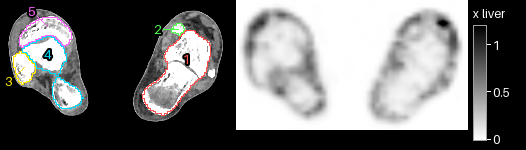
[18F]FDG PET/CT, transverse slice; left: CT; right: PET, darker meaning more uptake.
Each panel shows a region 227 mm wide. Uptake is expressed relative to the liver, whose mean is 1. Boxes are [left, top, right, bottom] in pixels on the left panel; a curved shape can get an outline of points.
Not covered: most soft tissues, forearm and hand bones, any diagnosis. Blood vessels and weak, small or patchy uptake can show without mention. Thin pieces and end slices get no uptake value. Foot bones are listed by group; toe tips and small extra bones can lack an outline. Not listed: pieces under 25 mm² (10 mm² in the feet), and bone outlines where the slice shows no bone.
The slice passes through the ankles or feet.
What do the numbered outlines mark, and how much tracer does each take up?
1: left tarsal bones, mean uptake 0.1 times the liver's
2: left tibia
3: right fibula, mean uptake 0.1 times the liver's
4: right tarsal bones, mean uptake 0.1 times the liver's
5: right tibia, mean uptake 0.1 times the liver's
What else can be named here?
Left fibula: [207, 68, 215, 78]
Focal uptake in the left ankle or foot, at [201, 19, 212, 27]: peak above 1.2 times the liver's mean, the top of the scale. A blood vessel, other physiologic uptake, inflammation or a lesion can look like this.